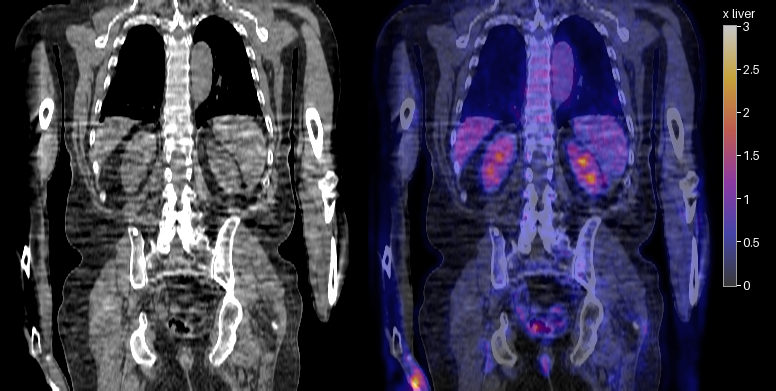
[18F]FDG PET/CT, coronal view; left: CT; right: fused PET/CT.
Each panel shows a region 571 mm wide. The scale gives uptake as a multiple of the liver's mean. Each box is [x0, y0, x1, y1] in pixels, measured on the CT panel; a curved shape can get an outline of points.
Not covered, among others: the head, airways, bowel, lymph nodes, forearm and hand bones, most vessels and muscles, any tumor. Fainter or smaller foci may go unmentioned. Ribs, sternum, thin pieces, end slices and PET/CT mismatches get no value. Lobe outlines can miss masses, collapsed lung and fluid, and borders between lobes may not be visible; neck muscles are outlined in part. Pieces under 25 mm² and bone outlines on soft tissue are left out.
The plane lies in the back part of the trunk.
On this slice:
- Left kidney: [207, 141, 240, 193]; about 1.4 x liver
- Right kidney: [121, 131, 156, 190]; about 1.2 x liver
- Liver: [94, 119, 133, 162]; here 1.0 times the whole liver's mean
- Lower lobe of the left lung: outline 207,38 208,41 218,41 220,46 224,47 226,52 229,53 244,87 254,97 257,97 261,115 259,112 256,112 255,115 253,112 252,115 250,112 222,112 221,115 210,115 197,127 197,109 200,108 202,103 206,102 208,97 214,96 212,84 213,75 216,72 217,77 213,84 213,90 219,88 220,91 223,91 225,87 225,84 222,83 222,75 213,62 212,50 214,47 207,43 and [194, 34, 199, 40]; about 0.4 x liver
- Lower lobe of the right lung: [100, 50, 164, 121]; about 0.4 x liver
- Upper lobe of the left lung: outline 208,16 216,16 216,22 219,19 224,19 239,34 247,56 256,96 250,90 247,90 244,78 241,80 233,59 225,47 221,46 218,40 209,40 201,27 195,33 200,22 203,19 207,19; about 0.3 x liver
- Upper lobe of the right lung: [116, 25, 163, 74]; about 0.4 x liver
- Spleen: [213, 116, 266, 187]; about 0.8 x liver
- Aorta: [191, 41, 212, 102]; about 0.8 x liver
- Left paraspinal muscles: [180, 0, 195, 18]; about 0.5 x liver
- Right paraspinal muscles: [156, 0, 173, 18]; about 0.4 x liver
- Left gluteus maximus: [260, 353, 270, 387] and [271, 291, 283, 318]; about 0.3 x liver
- Right gluteus maximus: [88, 260, 121, 390]; about 0.2 x liver
- Left gluteus medius: [234, 228, 278, 302]; about 0.3 x liver
- Right gluteus medius: [116, 231, 129, 293]; about 0.2 x liver
- Left psoas muscle: [196, 172, 207, 199]
- Left pelvic bone: [209, 216, 243, 365]; about 0.4 x liver
- Right iliac bone: [128, 228, 145, 287]; about 0.5 x liver
- Right pelvic bone: [130, 313, 155, 365]; about 0.1 x liver
- Sacrum: [145, 238, 215, 284]; about 0.5 x liver
- Left humerus: [306, 106, 322, 162] and [318, 172, 334, 190]; about 0.2 x liver
- Right humerus: [39, 97, 52, 127]; about 0.2 x liver
- Left scapula: outline 236,9 246,9 247,13 251,13 251,15 257,19 257,27 265,28 267,31 266,40 260,40 258,37 256,22 253,21 252,18 248,18 247,15 241,15 240,12 236,12 and [229, 6, 232, 12] and [223, 0, 227, 5]
- Right scapula: outline 134,0 136,0 136,2 131,12 124,12 123,15 120,15 119,18 110,25 105,46 96,46 98,38 104,38 105,34 108,33 110,22 112,22 119,13 123,13 124,9 128,9
- Vertebrae (parts of 15 levels): [173, 0, 177, 5] and [173, 9, 183, 21] and [160, 19, 176, 30] and [179, 22, 190, 27] and [168, 38, 188, 52] and [167, 53, 188, 65] and [167, 66, 188, 80] and [166, 81, 188, 96] and [164, 97, 189, 112] and [164, 109, 190, 127] and [164, 128, 192, 146] and [164, 147, 172, 162] and [181, 147, 191, 165] and [165, 169, 170, 180] and [187, 169, 191, 180] and [162, 185, 176, 215] and [182, 185, 195, 205] and outline 187,200 191,212 201,213 202,218 188,218 185,227 181,227 181,222 175,218 170,230 166,230 166,216 162,215 164,203 167,203 167,212 170,216 171,213 181,213 185,209 and [178, 219, 203, 237] and [159, 222, 174, 240]; about 0.8 x liver
- Right ribs: [124, 16, 158, 27] and [164, 34, 168, 43] and [113, 38, 123, 46] and [108, 56, 116, 68] and [104, 78, 109, 90] and [95, 100, 100, 112] and [90, 131, 93, 143] and [94, 163, 97, 171] and [100, 191, 104, 199]
- Left ribs: [192, 16, 202, 24] and [235, 25, 246, 37] and [188, 34, 191, 43] and [247, 47, 254, 58] and [252, 69, 258, 80] and [258, 91, 264, 105] and [266, 116, 272, 134] and [268, 150, 272, 162] and [263, 178, 268, 187]
On PET there is increased uptake at [219, 160, 224, 165] and [227, 175, 232, 180], in or next to the left kidney (brightest of these: up to 2.3 x liver).
A focus of increased uptake lies in or next to an elbow, forearm or hand, at [52, 378, 57, 387]; up to 2.6 x liver.